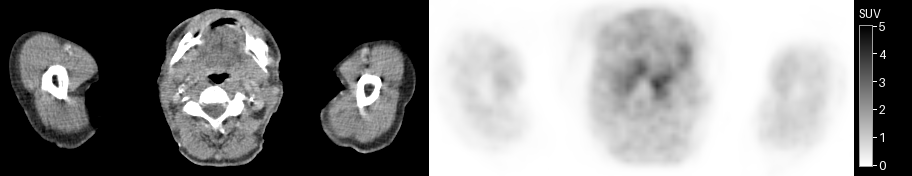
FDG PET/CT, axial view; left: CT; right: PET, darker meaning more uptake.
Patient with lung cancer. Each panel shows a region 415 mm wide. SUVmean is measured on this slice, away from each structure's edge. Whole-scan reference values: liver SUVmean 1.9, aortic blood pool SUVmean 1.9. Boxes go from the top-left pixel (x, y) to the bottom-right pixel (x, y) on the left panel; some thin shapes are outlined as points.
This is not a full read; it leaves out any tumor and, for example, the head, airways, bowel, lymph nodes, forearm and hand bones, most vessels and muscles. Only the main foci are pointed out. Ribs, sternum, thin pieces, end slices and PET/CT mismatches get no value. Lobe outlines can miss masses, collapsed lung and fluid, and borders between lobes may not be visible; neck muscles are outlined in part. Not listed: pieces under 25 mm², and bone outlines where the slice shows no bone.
Level of the middle cervical spine.
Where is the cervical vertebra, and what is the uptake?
At (201, 87) to (227, 103) and outline (236, 93) (244, 97) (242, 108) (238, 113) (223, 118) (220, 128) (213, 128) (207, 118) (191, 114) (184, 108) (190, 102) (214, 120) (226, 111); SUVmean 1.2.
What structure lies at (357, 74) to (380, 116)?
Left humerus, SUVmean 0.7.
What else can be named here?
Right humerus: (42, 65) to (67, 98); SUVmean 0.5
There is a focus of increased uptake at the level of the middle of the neck, left of the midline, next to the spine (peak SUV 3.9 in this picture), at (222, 71) to (242, 96).